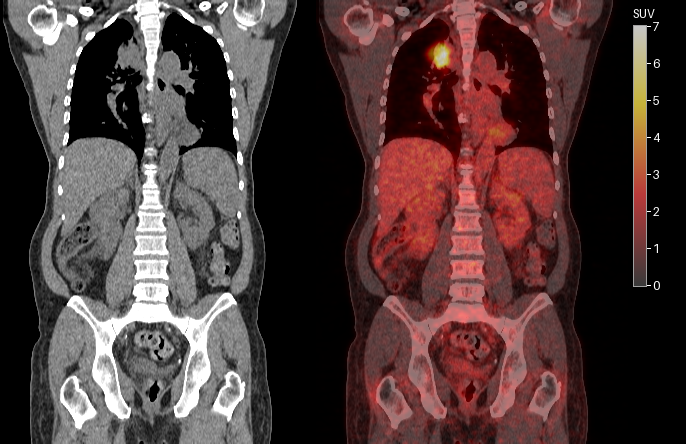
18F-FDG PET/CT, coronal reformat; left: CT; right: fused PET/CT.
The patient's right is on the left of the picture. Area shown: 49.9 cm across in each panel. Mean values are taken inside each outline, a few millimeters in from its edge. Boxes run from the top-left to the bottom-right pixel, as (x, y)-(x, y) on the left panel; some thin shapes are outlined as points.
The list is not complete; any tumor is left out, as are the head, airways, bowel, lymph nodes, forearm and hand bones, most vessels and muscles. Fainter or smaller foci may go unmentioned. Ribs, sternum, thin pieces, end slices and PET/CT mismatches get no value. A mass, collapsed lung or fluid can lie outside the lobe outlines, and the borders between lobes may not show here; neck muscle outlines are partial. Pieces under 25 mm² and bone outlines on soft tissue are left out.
The plane lies in the back part of the trunk.
Right adrenal at (126, 176)-(132, 188). Left kidney (174, 185)-(213, 248): mean SUV 2.5, similar to the liver. Right kidney, (89, 187)-(128, 258), mean SUV 2.5, similar to the liver. The liver is at (61, 139)-(135, 235), mean SUV 2.4. The lower lobe of the left lung is at (185, 97)-(236, 154) and (180, 146)-(191, 153), mean SUV 0.6, well below the liver. The lower lobe of the right lung is at (68, 88)-(144, 158) and (136, 79)-(140, 83), mean SUV 0.8, well below the liver. Middle lobe of the right lung at (69, 94)-(82, 123). Upper lobe of the left lung, (161, 13)-(231, 121), mean SUV 0.6, well below the liver. Upper lobe of the right lung (72, 21)-(131, 93): mean SUV 0.6, well below the liver. Spleen (183, 148)-(236, 216): mean SUV 2.0, below the liver. The heart muscle is at (183, 131)-(194, 140). The aorta is at (158, 139)-(178, 183) and (161, 52)-(179, 80), mean SUV 2.0, below the liver. Pulmonary artery (174, 71)-(190, 83): mean SUV 2.0, below the liver. Left gluteus medius (218, 305)-(248, 370): mean SUV 0.7. Right gluteus medius, (49, 307)-(81, 385), mean SUV 0.7. The left gluteus minimus is at (208, 322)-(223, 370), mean SUV 0.9. Right gluteus minimus, (74, 322)-(93, 376), mean SUV 0.8. Left iliopsoas muscle outline (168, 214) (172, 217) (179, 239) (189, 260) (194, 283) (192, 302) (199, 302) (208, 294) (217, 296) (215, 302) (201, 316) (193, 316) (190, 307) (176, 297) (172, 288) (171, 272) (169, 271) (171, 253) (167, 243) (169, 229) (166, 224) (166, 217): mean SUV 0.9. The right psoas muscle is at (105, 219)-(134, 302), mean SUV 0.9. Right iliopsoas muscle, (84, 298)-(111, 319), mean SUV 0.7. Left iliac bone, acetabulum and ischium outline (225, 292) (231, 294) (235, 304) (232, 302) (228, 308) (218, 312) (208, 326) (205, 349) (209, 362) (209, 374) (199, 386) (196, 404) (189, 408) (187, 415) (175, 417) (173, 407) (183, 392) (185, 367) (190, 355) (190, 341) (185, 336) (185, 326) (190, 318) (199, 320) (203, 317): mean SUV 1.2. Right iliac bone, acetabulum and ischium, outline (71, 296) (79, 296) (79, 299) (93, 316) (101, 322) (106, 322) (112, 318) (114, 322) (111, 355) (114, 360) (121, 398) (129, 408) (126, 419) (120, 419) (107, 406) (105, 393) (93, 377) (92, 367) (94, 356) (96, 355) (94, 330) (81, 314) (66, 304), mean SUV 1.2. The sacrum is at (113, 302)-(185, 331), mean SUV 1.8. Left clavicle at (199, 2)-(209, 10). The right clavicle is at (79, 7)-(92, 16), mean SUV 0.6. Left femur, (213, 371)-(243, 421), mean SUV 0.8. Right femur, (60, 377)-(95, 428), mean SUV 0.9. Left humerus, (233, 0)-(263, 25), mean SUV 0.8. The right humerus is at (28, 4)-(57, 35), mean SUV 0.9. Left scapula: (218, 2)-(226, 12) and (237, 22)-(246, 29). Right scapula, (42, 21)-(62, 44) and (66, 13)-(76, 27) and (48, 2)-(51, 6), mean SUV 1.2. The vertebrae (parts of 13 levels) are at (136, 0)-(158, 16) and (141, 15)-(159, 29) and (143, 30)-(158, 44) and (146, 45)-(157, 57) and (146, 58)-(154, 70) and (148, 73)-(152, 76) and (145, 165)-(153, 168) and (145, 170)-(154, 175) and (143, 178)-(156, 186) and (140, 189)-(161, 207) and (136, 212)-(165, 229) and (134, 236)-(167, 254) and (134, 260)-(167, 278) and (133, 283)-(167, 301), mean SUV 1.9. The right ribs are at (129, 6)-(134, 8) and (103, 15)-(115, 27) and (85, 34)-(93, 40) and (76, 47)-(81, 55) and (70, 66)-(75, 74) and (68, 79)-(72, 89) and (65, 96)-(69, 106) and (63, 112)-(68, 123) and (63, 133)-(67, 143) and (59, 155)-(62, 168) and (58, 185)-(61, 194). The left ribs are at (181, 11)-(193, 23) and (160, 13)-(162, 16) and (204, 26)-(212, 33) and (216, 39)-(222, 46) and (223, 52)-(228, 63) and (228, 71)-(231, 80) and (230, 88)-(234, 98) and (232, 109)-(236, 119) and (233, 129)-(237, 140) and (237, 152)-(241, 164) and (239, 180)-(242, 188) and (237, 212)-(240, 218).
There is a focus of increased uptake in the chest, right of the midline, next to the upper lobe of the right lung (peak above the display maximum of SUV 7), at (112, 43)-(133, 66).